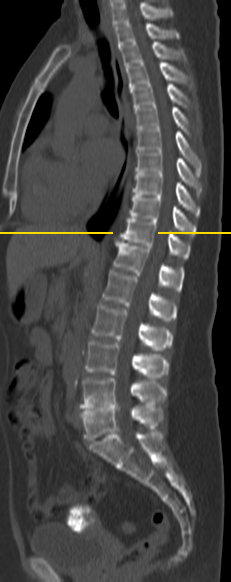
The yellow line on this side view shows where the following axial slice lies.
The line crosses the T11 vertebral body.
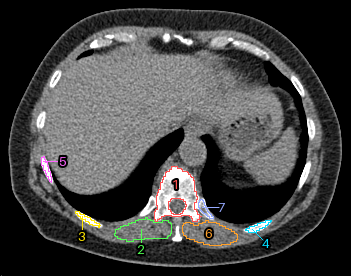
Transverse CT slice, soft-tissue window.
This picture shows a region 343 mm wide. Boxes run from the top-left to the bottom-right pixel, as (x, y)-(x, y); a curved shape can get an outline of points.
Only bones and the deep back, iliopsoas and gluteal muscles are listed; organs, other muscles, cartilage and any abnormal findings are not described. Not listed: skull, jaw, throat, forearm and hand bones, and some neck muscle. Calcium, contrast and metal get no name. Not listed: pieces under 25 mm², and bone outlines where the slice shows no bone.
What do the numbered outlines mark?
1: T11 vertebra
2: right deep back muscles
3: right 10th rib
4: left 10th rib
5: right 9th rib
6: left deep back muscles
7: left 11th rib
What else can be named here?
Part of T10: (174, 228)-(181, 239)
Left 7th rib: (291, 76)-(302, 95)
Left 8th rib: (308, 119)-(314, 138)
Left 9th rib: (300, 162)-(310, 185)
Right 7th rib: (51, 71)-(60, 85)
Right 8th rib: (37, 111)-(44, 127)
Right 11th rib: (140, 197)-(155, 215)